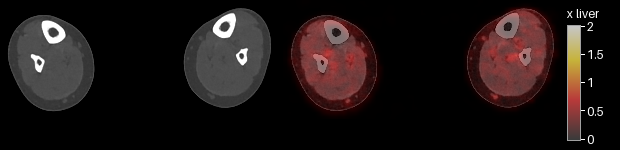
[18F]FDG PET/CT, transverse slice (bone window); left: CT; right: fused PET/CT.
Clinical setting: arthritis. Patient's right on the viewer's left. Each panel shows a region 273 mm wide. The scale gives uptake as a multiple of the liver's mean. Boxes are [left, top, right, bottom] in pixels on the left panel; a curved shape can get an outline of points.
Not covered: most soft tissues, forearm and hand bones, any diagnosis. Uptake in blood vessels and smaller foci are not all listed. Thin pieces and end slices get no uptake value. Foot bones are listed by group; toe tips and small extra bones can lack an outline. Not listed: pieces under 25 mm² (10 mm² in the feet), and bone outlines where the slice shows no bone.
The slice passes through the lower legs.
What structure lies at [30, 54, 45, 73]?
Right fibula.
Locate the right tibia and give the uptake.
At [41, 18, 65, 43]; mean uptake 0.1 times the liver's.
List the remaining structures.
Left fibula: [236, 48, 247, 65]
Left tibia: [213, 12, 237, 39]; mean uptake 0.1 times the liver's